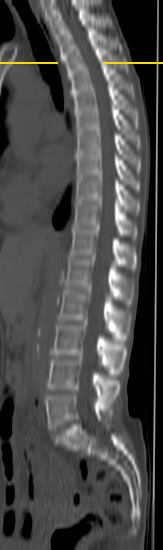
Sagittal CT along the spine; the yellow line, broken over the vertebra, marks the level of the next picture.
Level: T4.
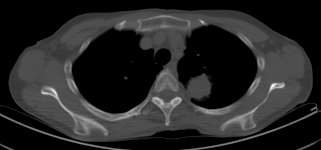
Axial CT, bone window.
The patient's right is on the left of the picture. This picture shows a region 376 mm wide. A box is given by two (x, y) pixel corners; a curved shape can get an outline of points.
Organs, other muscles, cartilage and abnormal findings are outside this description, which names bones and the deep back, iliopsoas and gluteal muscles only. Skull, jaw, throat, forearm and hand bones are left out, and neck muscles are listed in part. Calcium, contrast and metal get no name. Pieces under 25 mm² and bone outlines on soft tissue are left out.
| Structure | Location |
|---|---|
| T4 vertebra | (154, 72)-(177, 91) and outline (177, 97) (181, 101) (171, 110) (168, 115) (169, 122) (165, 124) (166, 118) (163, 111) (152, 99) (160, 99) (168, 103) |
| part of T5 | (143, 109)-(148, 113) |
| left 2nd rib | (238, 34)-(252, 48) |
| left 3rd rib | (257, 57)-(264, 70) |
| left 4th rib | (248, 78)-(259, 94) |
| left 5th rib | (195, 106)-(232, 114) |
| right 1st rib | (116, 23)-(121, 28) |
| right 2nd rib | (79, 40)-(89, 52) |
| right 3rd rib | (64, 62)-(71, 74) |
| right 4th rib | (68, 79)-(77, 93) |
| right 5th rib | outline (150, 95) (139, 113) (115, 120) (108, 120) (97, 115) (82, 102) (108, 114) (124, 114) |
| sternum | (137, 15)-(190, 30) |
| left scapula | outline (274, 82) (282, 82) (284, 85) (273, 89) (256, 109) (253, 127) (244, 129) (233, 122) (221, 128) (228, 119) (258, 105) |
| right scapula | outline (45, 85) (52, 86) (67, 107) (98, 121) (107, 133) (99, 128) (92, 128) (85, 134) (77, 133) (71, 116) (52, 96) (41, 92) |
| left deep back muscles | (172, 106)-(193, 122) |
| right deep back muscles | (140, 108)-(163, 123) |